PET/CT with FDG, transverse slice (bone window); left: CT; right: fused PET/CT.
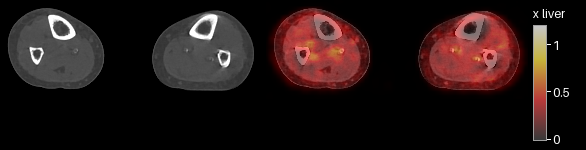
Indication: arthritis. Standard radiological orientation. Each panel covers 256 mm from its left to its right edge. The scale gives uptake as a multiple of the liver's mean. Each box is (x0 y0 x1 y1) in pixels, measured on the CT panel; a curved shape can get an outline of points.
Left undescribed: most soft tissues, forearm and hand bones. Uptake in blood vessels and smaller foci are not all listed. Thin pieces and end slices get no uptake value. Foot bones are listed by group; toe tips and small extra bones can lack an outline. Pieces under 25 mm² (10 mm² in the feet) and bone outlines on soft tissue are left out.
Lower legs.
On this slice:
- Left fibula: (217 48 231 67)
- Right fibula: (29 45 44 64)
- Left tibia: (189 13 219 39); mean uptake 0.1 times the liver's
- Right tibia: (48 13 75 39); mean uptake 0.1 times the liver's